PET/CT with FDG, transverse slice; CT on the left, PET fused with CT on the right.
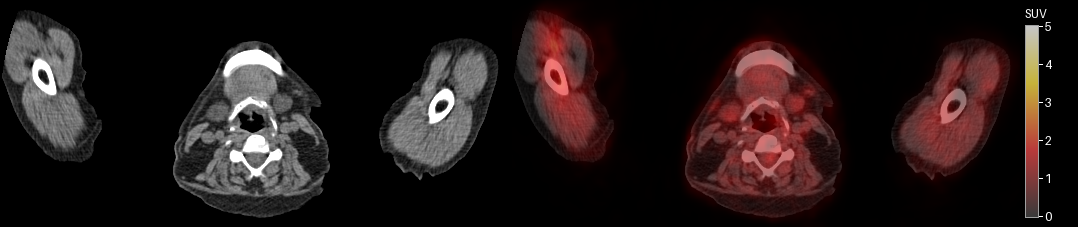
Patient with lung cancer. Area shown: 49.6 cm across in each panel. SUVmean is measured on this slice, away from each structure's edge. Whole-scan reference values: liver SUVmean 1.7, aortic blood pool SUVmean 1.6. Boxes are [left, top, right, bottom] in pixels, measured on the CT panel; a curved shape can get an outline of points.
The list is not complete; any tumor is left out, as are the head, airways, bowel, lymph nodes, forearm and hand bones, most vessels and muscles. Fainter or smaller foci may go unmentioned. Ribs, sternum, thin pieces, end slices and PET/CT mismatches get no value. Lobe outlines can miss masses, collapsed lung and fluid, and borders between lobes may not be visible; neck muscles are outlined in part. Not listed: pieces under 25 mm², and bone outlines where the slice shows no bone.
Level of the middle cervical spine.
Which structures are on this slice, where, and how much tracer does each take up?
Left humerus, [429, 88, 454, 122], SUVmean 0.8. Right humerus, [32, 58, 55, 94], SUVmean 1.7. Cervical vertebrae (parts of two levels) at [248, 135, 263, 145] and [243, 146, 253, 151] and [260, 146, 268, 151] and outline 277,149 282,152 279,159 269,160 257,176 252,174 251,177 251,170 242,160 231,159 232,150 236,150 249,166 257,169 268,159 271,152.